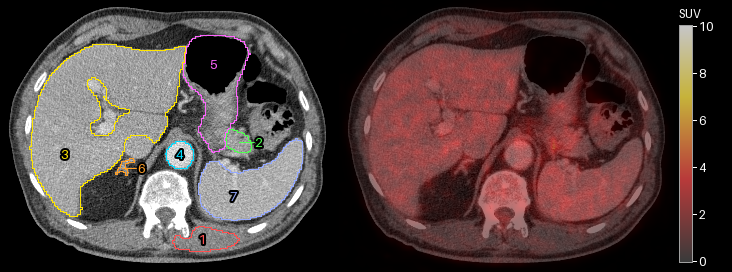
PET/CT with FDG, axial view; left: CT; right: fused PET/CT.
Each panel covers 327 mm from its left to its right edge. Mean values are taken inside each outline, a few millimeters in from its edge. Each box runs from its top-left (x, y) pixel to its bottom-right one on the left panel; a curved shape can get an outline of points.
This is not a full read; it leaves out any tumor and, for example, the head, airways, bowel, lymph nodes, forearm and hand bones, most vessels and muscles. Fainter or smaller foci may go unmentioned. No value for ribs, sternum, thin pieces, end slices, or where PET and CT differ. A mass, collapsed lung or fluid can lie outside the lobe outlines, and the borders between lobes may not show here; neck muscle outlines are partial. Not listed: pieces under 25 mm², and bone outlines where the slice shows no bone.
The slice passes through the abdomen.
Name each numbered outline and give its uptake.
1: left deep back muscles, SUVmean 0.8
2: pancreas, SUVmean 1.9
3: liver, SUVmean 2.1
4: aorta, SUVmean 2.1
5: stomach, SUVmean 0.6; within 1 cm of its outline or inside it: peak SUV 4.5 in this picture
6: right adrenal gland
7: spleen, SUVmean 2.1
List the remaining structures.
Inferior vena cava: (125, 136) to (153, 157); SUVmean 1.7
Portal and splenic vein: (95, 106) to (116, 134) and (88, 78) to (105, 97); SUVmean 2.2
Right deep back muscles: (95, 224) to (160, 248); SUVmean 0.8
Vertebrae (parts of two levels): (140, 170) to (190, 237) and (168, 224) to (180, 228); SUVmean 2.5
Right ribs: (34, 73) to (45, 91) and (24, 116) to (30, 132) and (31, 175) to (43, 195) and (68, 220) to (87, 228)
Left ribs: (300, 92) to (308, 109) and (306, 133) to (311, 149) and (288, 187) to (302, 206) and (248, 224) to (265, 232)